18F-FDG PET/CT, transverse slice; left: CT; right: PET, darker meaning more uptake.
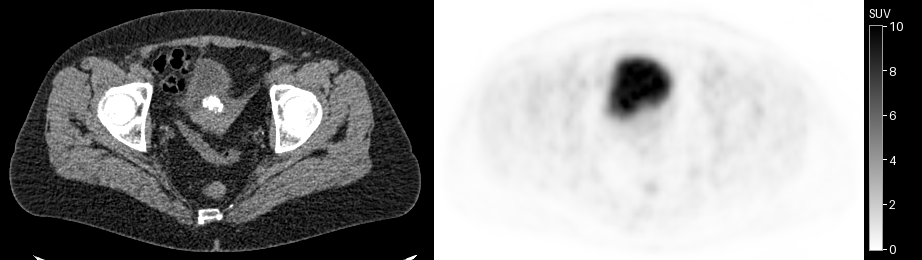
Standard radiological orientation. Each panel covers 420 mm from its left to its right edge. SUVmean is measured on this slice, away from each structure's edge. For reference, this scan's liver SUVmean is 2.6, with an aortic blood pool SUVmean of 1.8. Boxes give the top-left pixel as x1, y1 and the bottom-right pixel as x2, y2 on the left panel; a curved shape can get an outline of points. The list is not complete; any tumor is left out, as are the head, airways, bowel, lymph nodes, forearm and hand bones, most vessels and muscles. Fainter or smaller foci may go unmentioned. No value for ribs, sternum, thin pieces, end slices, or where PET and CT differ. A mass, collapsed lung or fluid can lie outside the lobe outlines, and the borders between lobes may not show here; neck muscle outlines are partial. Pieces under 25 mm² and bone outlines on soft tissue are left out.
Pelvic level.
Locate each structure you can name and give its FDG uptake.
Outlined structures:
- Urinary bladder: x1=182 y1=59 x2=230 y2=127; peak above SUV 10, the top of the scale
- Left external iliac or femoral artery: x1=281 y1=63 x2=291 y2=73
- Right external iliac or femoral artery: x1=130 y1=63 x2=139 y2=71
- Left external iliac or femoral vein: x1=266 y1=68 x2=282 y2=82
- Right external iliac or femoral vein: x1=140 y1=68 x2=151 y2=79
- Left gluteus maximus: outline 360,148 365,149 368,165 357,178 307,191 254,218 243,221 233,218 233,209 252,192 293,166; SUVmean 0.6
- Right gluteus maximus: outline 53,140 67,148 89,149 140,169 183,206 185,219 172,218 165,211 143,204 111,185 64,175 53,164; SUVmean 0.5
- Left gluteus medius: x1=327 y1=89 x2=368 y2=153; SUVmean 0.8
- Right gluteus medius: x1=47 y1=83 x2=83 y2=147; SUVmean 0.8
- Left gluteus minimus: x1=312 y1=86 x2=345 y2=145; SUVmean 0.8
- Right gluteus minimus: outline 81,91 89,110 111,139 100,138 76,116 75,103; SUVmean 0.8
- Left iliopsoas: x1=284 y1=63 x2=327 y2=87; SUVmean 0.9
- Right iliopsoas: x1=92 y1=60 x2=135 y2=82; SUVmean 0.9
- Left ilium and acetabulum: x1=270 y1=83 x2=320 y2=153; SUVmean 1.1
- Right ilium and acetabulum: x1=100 y1=82 x2=152 y2=151; SUVmean 1.1
- Sacrum: x1=198 y1=209 x2=222 y2=224
- Left femur: x1=282 y1=97 x2=315 y2=129; SUVmean 0.6
- Right femur: x1=104 y1=94 x2=136 y2=125; SUVmean 0.9